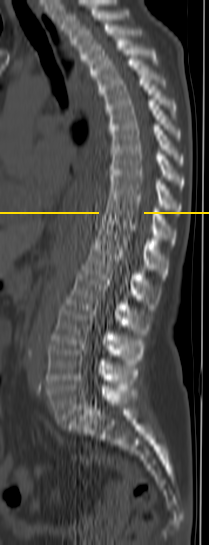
Sagittal CT along the spine; the yellow line, broken over the vertebra, marks the level of the next picture.
Level: T11.
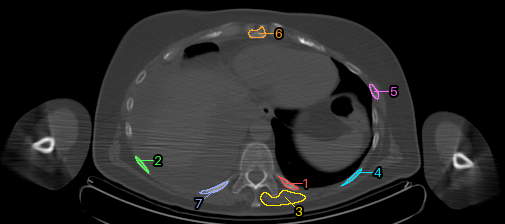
Axial CT, bone window.
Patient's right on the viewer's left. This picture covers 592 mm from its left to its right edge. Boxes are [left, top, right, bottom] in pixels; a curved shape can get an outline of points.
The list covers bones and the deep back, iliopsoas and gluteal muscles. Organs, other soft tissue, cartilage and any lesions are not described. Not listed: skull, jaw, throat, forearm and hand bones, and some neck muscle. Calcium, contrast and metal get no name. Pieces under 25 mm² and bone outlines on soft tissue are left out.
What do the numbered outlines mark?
1: left 11th rib
2: right 10th rib
3: left deep back muscles
4: left 10th rib
5: left 7th rib
6: sternum
7: right 11th rib
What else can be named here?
Part of T10: [252, 201, 259, 206]
T11 vertebra: [232, 143, 276, 195]
Left 6th rib: [346, 63, 360, 74]
Left 8th rib: [372, 109, 377, 123]
Left 9th rib: [372, 133, 378, 148]
Right 7th rib: [136, 71, 145, 83]
Right 8th rib: [127, 98, 132, 110]
Right 9th rib: [126, 123, 131, 136]
Left humerus: [452, 152, 473, 168]
Right humerus: [32, 136, 55, 152]
Right deep back muscles: [211, 190, 250, 204]